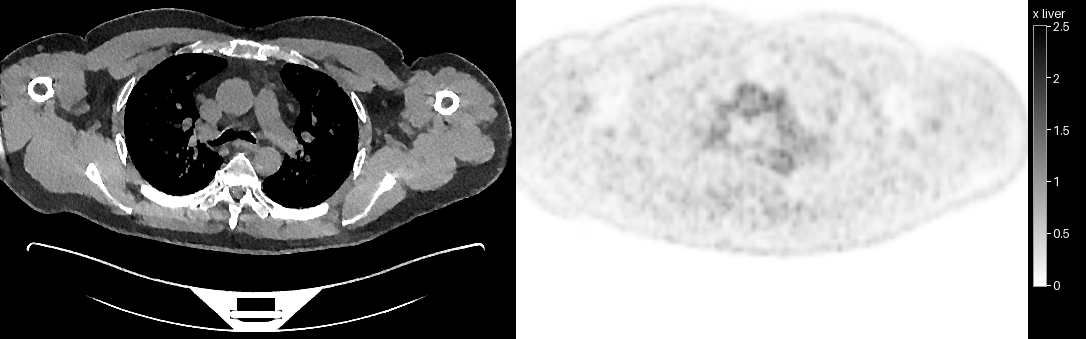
PET/CT with FDG, transverse slice; CT on the left, PET in inverted gray scale on the right.
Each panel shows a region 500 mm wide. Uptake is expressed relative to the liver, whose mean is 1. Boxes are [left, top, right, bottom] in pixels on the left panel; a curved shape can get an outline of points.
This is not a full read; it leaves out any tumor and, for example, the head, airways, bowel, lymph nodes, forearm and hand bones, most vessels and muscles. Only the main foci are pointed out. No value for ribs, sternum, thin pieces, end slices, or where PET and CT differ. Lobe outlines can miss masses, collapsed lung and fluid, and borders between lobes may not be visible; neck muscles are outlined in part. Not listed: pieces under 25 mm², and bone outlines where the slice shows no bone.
Thoracic level.
Anatomy and uptake:
Left lower lobe: [264, 157, 349, 208]; mean uptake 0.2 times the liver's
Right lower lobe: [201, 160, 221, 188]
Left upper lobe: [281, 62, 358, 168]; mean uptake 0.3 times the liver's
Right upper lobe: [124, 51, 228, 196]; mean uptake 0.3 times the liver's
Aorta: [216, 79, 252, 114] and [253, 148, 281, 176]; mean uptake 0.9 times the liver's
Pulmonary artery: [257, 90, 290, 146]; mean uptake 0.9 times the liver's
Left deep back muscles: [240, 210, 276, 232]; mean uptake 0.3 times the liver's
Right deep back muscles: [194, 204, 228, 226]; mean uptake 0.3 times the liver's
Left humerus: [434, 89, 460, 114]; mean uptake 0.3 times the liver's
Right humerus: [27, 75, 52, 102]; mean uptake 0.3 times the liver's
Left scapula: outline 388,174 392,175 395,180 392,187 374,201 366,214 345,225 345,220 352,220 367,210 379,186
Right scapula: outline 90,163 99,172 106,191 124,208 129,208 131,211 129,213 116,205 87,177 87,166
Sternum: [222, 40, 272, 60]
Vertebrae (parts of two levels): [222, 154, 257, 180] and outline 226,185 229,185 228,193 231,200 222,199 205,210 199,208 202,201 212,195 220,194 and [241, 186, 268, 217] and [229, 206, 238, 228]; mean uptake 0.6 times the liver's
Right ribs: [117, 80, 133, 112] and [117, 136, 127, 165] and outline 217,173 221,187 196,206 160,204 146,196 138,183 166,195 183,197 211,185
Left ribs: [294, 52, 317, 68] and [352, 93, 365, 123] and [352, 150, 364, 179] and outline 259,182 261,192 280,206 297,210 323,206 325,211 308,219 275,217 253,193